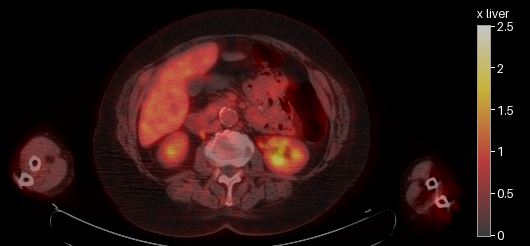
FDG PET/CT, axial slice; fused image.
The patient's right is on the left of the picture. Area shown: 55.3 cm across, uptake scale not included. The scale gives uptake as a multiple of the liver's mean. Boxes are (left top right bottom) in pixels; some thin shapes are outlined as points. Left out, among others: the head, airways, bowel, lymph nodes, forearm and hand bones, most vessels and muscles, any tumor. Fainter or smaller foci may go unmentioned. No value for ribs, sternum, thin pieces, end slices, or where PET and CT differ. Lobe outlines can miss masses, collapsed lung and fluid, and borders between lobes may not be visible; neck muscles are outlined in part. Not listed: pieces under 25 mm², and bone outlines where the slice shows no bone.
Abdomen.
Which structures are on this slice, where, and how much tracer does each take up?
On this slice:
- Gallbladder: (184 73 205 95); mean uptake 0.4 times the liver's
- Left kidney: (263 136 308 173); mean uptake 1.2 times the liver's
- Right kidney: (157 132 188 167); mean uptake 1.1 times the liver's
- Liver: (139 42 217 146) and (223 54 238 59); mean uptake on this slice 1.0 times the whole liver's mean
- Stomach: (209 76 228 87)
- Aorta: (220 108 237 126); mean uptake 0.7 times the liver's
- Inferior vena cava: (206 120 219 132)
- Left deep back muscles: (234 181 286 209); mean uptake 0.3 times the liver's
- Right deep back muscles: (170 182 225 207); mean uptake 0.4 times the liver's
- Left psoas: (252 151 262 171)
- Right psoas: (195 145 205 171)
- Vertebrae (parts of two levels): (209 132 243 160) and (222 159 247 166) and (213 171 218 178) and outline 223,175 228,178 237,175 239,178 239,180 234,182 230,187 230,205 226,204 228,187 224,182 219,181 219,178